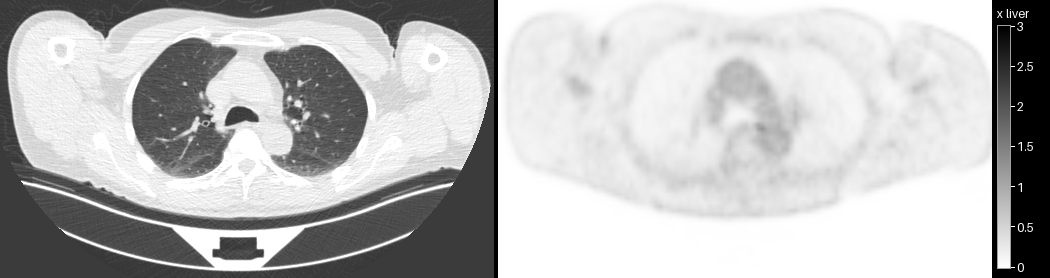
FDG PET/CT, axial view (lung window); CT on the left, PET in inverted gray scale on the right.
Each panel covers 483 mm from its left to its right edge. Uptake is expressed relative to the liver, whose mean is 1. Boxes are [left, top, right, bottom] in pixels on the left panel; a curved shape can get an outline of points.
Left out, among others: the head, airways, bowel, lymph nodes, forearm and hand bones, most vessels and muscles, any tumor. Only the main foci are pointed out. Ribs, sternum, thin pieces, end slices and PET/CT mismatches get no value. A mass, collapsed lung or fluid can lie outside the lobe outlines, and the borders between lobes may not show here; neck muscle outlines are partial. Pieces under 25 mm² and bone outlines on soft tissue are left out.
Chest.
[{"structure": "left lower lobe", "location": "[272, 149, 336, 176]", "uptake": "mean uptake 0.3 times the liver's"}, {"structure": "right lower lobe", "location": "outline 226,145 219,164 207,173 175,176"}, {"structure": "left upper lobe", "location": "[264, 48, 366, 167]", "uptake": "mean uptake 0.2 times the liver's"}, {"structure": "right upper lobe", "location": "[132, 39, 234, 174]", "uptake": "mean uptake 0.2 times the liver's"}, {"structure": "aorta", "location": "[227, 62, 273, 105] and [263, 122, 291, 153]", "uptake": "mean uptake 0.8 times the liver's"}, {"structure": "left deep back muscles", "location": "[251, 180, 285, 200]", "uptake": "mean uptake 0.4 times the liver's"}, {"structure": "right deep back muscles", "location": "[210, 180, 241, 200]", "uptake": "mean uptake 0.4 times the liver's"}, {"structure": "left humerus", "location": "[420, 45, 447, 71]", "uptake": "mean uptake 0.2 times the liver's"}, {"structure": "right humerus", "location": "[48, 36, 74, 64]", "uptake": "mean uptake 0.2 times the liver's"}, {"structure": "left scapula", "location": "outline 392,136 397,137 401,141 396,148 384,152 376,160 371,170 361,179 346,187 336,190 338,185 352,183 362,176 369,169 375,156 384,143"}, {"structure": "right scapula", "location": "outline 99,132 105,136 118,166 131,177 143,182 154,196 141,185 124,176 110,155 95,144 93,136"}, {"structure": "sternum", "location": "[220, 31, 282, 46]"}, {"structure": "vertebrae (parts of two levels)", "location": "[231, 129, 264, 156] and [213, 157, 242, 186] and [250, 158, 264, 174] and [271, 175, 279, 182] and [243, 178, 252, 197]"}, {"structure": "right ribs", "location": "[176, 30, 196, 40] and [126, 72, 139, 102] and [125, 123, 133, 142] and outline 226,153 230,158 228,166 207,186 171,188 166,185 170,181 196,178 213,171 221,164 and [137, 154, 152, 171]"}, {"structure": "left ribs", "location": "[310, 38, 339, 59] and [367, 92, 375, 117] and [357, 138, 367, 157] and outline 265,154 278,168 309,183 302,185 286,183 263,162 and [334, 166, 349, 180]"}]